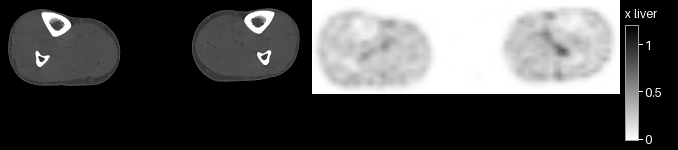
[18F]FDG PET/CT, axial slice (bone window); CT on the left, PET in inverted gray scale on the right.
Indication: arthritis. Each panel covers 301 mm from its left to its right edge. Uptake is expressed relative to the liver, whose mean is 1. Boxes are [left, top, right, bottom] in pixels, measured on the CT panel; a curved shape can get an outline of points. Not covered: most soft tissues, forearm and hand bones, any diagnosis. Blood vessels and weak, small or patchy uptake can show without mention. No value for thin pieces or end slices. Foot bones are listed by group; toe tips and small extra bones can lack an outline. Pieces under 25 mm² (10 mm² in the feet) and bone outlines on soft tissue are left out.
Lower legs.
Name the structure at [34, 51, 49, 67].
Right fibula.
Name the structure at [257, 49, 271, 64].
Left fibula.
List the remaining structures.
Right tibia: [40, 11, 70, 36]; mean uptake 0.1 times the liver's
Left tibia: [245, 9, 274, 33]; mean uptake 0.1 times the liver's